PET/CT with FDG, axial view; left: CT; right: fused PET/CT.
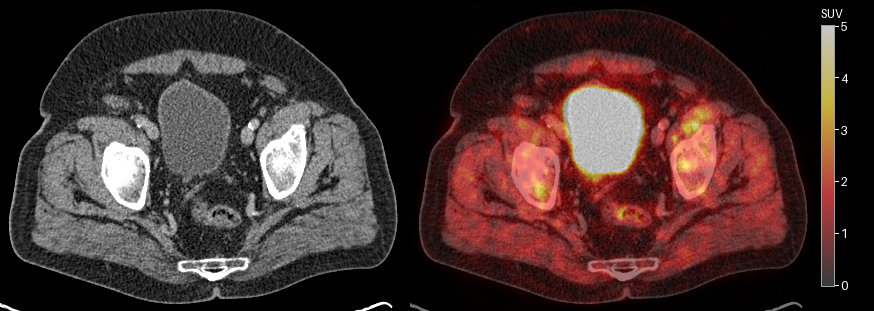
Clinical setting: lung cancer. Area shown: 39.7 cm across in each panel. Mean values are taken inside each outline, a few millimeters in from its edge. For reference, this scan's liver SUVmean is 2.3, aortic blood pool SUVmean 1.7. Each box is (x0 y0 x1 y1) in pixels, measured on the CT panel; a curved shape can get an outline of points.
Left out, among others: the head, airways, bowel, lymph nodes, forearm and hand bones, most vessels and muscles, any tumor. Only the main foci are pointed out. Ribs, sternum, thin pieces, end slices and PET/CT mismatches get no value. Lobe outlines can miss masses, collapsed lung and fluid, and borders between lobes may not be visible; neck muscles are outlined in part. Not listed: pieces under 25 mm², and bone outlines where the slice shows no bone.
Pelvis.
[{"structure": "urinary bladder", "location": "(160 84 229 177)", "uptake": "peak over SUV 5, where the scale ends"}, {"structure": "left external iliac or femoral artery", "location": "(249 118 259 128)"}, {"structure": "right external iliac or femoral artery", "location": "(135 116 147 126)"}, {"structure": "left external iliac vein", "location": "(242 126 253 145)"}, {"structure": "right external iliac or femoral vein", "location": "(145 123 157 138)"}, {"structure": "left gluteus maximus", "location": "(252 201 373 272)", "uptake": "SUVmean about 1.2"}, {"structure": "right gluteus maximus", "location": "(35 209 174 280)", "uptake": "SUVmean about 1.3"}, {"structure": "left gluteus medius", "location": "(299 127 362 206)", "uptake": "SUVmean about 1.6"}, {"structure": "right gluteus medius", "location": "(40 150 80 212)", "uptake": "SUVmean about 1.6"}, {"structure": "left gluteus minimus", "location": "(299 124 328 195)", "uptake": "SUVmean about 1.5"}, {"structure": "right gluteus minimus", "location": "(77 149 116 205)", "uptake": "SUVmean about 1.4"}, {"structure": "left iliopsoas", "location": "(258 103 313 143)", "uptake": "SUVmean about 2.6"}, {"structure": "right iliopsoas", "location": "(92 118 144 146)", "uptake": "SUVmean about 1.9"}, {"structure": "left ilium and acetabulum", "location": "(260 124 305 198)", "uptake": "SUVmean about 2.1"}, {"structure": "right ilium and acetabulum", "location": "(101 143 148 209)", "uptake": "SUVmean about 2.0"}, {"structure": "sacrum", "location": "(178 258 248 280)", "uptake": "SUVmean about 0.9"}]